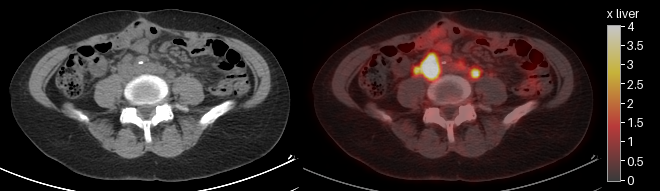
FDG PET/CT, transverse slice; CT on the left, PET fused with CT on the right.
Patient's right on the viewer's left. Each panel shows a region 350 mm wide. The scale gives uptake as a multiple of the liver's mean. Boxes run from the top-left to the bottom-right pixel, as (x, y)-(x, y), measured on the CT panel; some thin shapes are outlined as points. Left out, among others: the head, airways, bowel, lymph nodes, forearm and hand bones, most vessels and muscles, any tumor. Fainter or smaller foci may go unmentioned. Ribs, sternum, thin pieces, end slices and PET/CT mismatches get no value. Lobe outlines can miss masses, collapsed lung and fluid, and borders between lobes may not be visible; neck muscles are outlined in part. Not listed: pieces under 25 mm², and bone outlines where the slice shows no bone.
Level of the iliac crests.
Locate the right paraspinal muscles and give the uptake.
At (91, 122)-(143, 156); about 0.3 x liver.
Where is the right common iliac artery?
At (137, 56)-(147, 64).
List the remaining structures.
Right common iliac vein: (134, 64)-(142, 73)
Right psoas muscle: (95, 74)-(122, 106); about 0.3 x liver
Vertebrae (parts of two levels): outline (141, 76) (154, 76) (162, 80) (166, 85) (167, 92) (161, 96) (159, 89) (153, 83) (143, 80) (130, 88) (129, 97) (127, 97) (125, 90) (128, 84) and (156, 104)-(172, 119) and (120, 108)-(135, 122) and outline (157, 112) (162, 113) (167, 118) (154, 125) (149, 125) (149, 141) (146, 140) (142, 127) (131, 121) (126, 121) (134, 113) (142, 121) (150, 122)
Left paraspinal muscles: (154, 120)-(200, 155); about 0.3 x liver
Left common iliac vein: (143, 63)-(157, 73)
Left iliac bone: (200, 102)-(231, 125)
Left common iliac artery: (158, 66)-(166, 73)
Right iliac bone: (75, 111)-(86, 119)
Left psoas muscle: (172, 76)-(202, 103); about 0.3 x liver
There is increased uptake outside the named organs at (168, 68)-(177, 77) (peak above the display maximum of 4 x liver). Uptake is also increased at (110, 52)-(136, 80) (peak above the display maximum of 4 x liver).